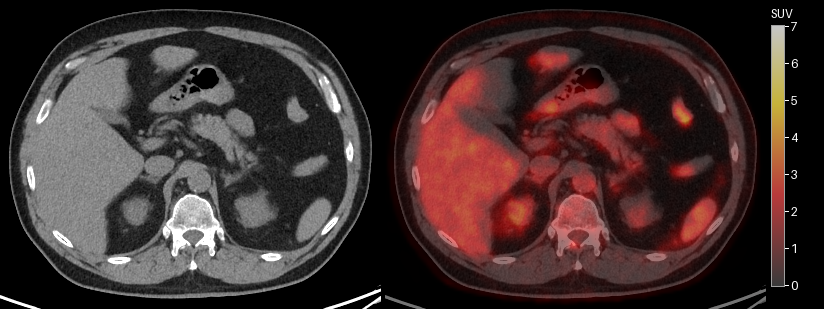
18F-FDG PET/CT, axial view; CT on the left, PET fused with CT on the right.
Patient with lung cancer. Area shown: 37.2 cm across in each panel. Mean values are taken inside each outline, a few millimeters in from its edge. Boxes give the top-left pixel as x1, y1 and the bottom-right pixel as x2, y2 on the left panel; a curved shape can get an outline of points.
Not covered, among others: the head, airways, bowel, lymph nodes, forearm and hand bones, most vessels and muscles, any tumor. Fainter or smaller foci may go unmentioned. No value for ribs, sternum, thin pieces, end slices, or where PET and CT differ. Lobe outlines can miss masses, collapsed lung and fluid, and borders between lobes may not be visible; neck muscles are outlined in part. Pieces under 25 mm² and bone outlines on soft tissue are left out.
Abdominal level.
Anatomy and uptake:
- Left adrenal gland: x1=222 y1=170 x2=244 y2=186
- Right adrenal gland: x1=140 y1=174 x2=159 y2=183
- Gallbladder: x1=94 y1=107 x2=121 y2=123
- Left kidney: x1=236 y1=191 x2=275 y2=227
- Right kidney: x1=120 y1=196 x2=148 y2=224; SUVmean 3.0
- Liver: x1=34 y1=57 x2=144 y2=253 and x1=153 y1=45 x2=195 y2=69; SUVmean 2.1
- Pancreas: outline 197,114 221,117 245,152 256,157 256,163 248,166 248,160 240,161 232,149 223,149 213,139 193,132 191,117; SUVmean 1.6
- Spleen: x1=297 y1=199 x2=330 y2=241; SUVmean 2.7
- Stomach: x1=151 y1=63 x2=233 y2=112; SUVmean 1.3
- Aorta: x1=188 y1=165 x2=210 y2=190; SUVmean 1.8
- Inferior vena cava: x1=145 y1=156 x2=173 y2=176; SUVmean 1.4
- Portal and splenic vein: x1=142 y1=137 x2=162 y2=149 and x1=223 y1=148 x2=233 y2=161
- Left deep back muscles: x1=199 y1=250 x2=272 y2=280; SUVmean 0.5
- Right deep back muscles: x1=108 y1=249 x2=186 y2=281; SUVmean 0.6
- Vertebrae (parts of two levels): x1=167 y1=194 x2=218 y2=255 and x1=190 y1=261 x2=195 y2=268; SUVmean 1.7
- Right ribs: x1=36 y1=101 x2=48 y2=123 and x1=27 y1=167 x2=34 y2=189 and x1=163 y1=227 x2=169 y2=236 and x1=54 y1=232 x2=71 y2=246 and x1=108 y1=257 x2=129 y2=263
- Left ribs: x1=334 y1=104 x2=339 y2=111 and x1=347 y1=144 x2=352 y2=160 and x1=322 y1=218 x2=336 y2=234 and x1=217 y1=228 x2=223 y2=238 and x1=261 y1=253 x2=280 y2=260